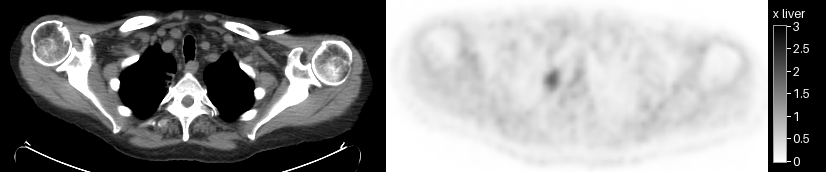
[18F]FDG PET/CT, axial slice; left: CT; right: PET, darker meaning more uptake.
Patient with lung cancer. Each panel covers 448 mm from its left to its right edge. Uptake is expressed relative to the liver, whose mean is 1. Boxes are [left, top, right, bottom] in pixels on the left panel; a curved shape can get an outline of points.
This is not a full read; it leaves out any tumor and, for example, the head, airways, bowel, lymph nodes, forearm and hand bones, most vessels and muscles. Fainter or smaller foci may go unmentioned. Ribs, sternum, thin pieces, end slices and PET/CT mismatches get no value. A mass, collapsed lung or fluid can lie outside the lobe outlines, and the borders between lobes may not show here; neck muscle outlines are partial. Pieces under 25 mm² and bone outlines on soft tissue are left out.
Level of the thoracic inlet.
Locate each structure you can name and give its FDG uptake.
| Structure | Location | Uptake |
|---|---|---|
| upper lobe of the left lung | [204, 53, 253, 119] | about 0.2 x liver |
| upper lobe of the right lung | [119, 45, 175, 117] | about 0.3 x liver |
| left paraspinal muscles | [191, 116, 215, 137] | about 0.4 x liver |
| right paraspinal muscles | [155, 114, 180, 137] | about 0.4 x liver |
| left clavicle | [227, 23, 259, 39] | - |
| right clavicle | [120, 17, 152, 32] | - |
| left humerus | [311, 41, 351, 84] | about 0.2 x liver |
| right humerus | [31, 21, 72, 65] | about 0.3 x liver |
| left scapula | outline 297,48 301,48 302,58 310,65 322,86 291,107 278,122 262,129 251,138 248,134 254,125 287,90 289,80 286,66 290,53 | about 0.5 x liver |
| right scapula | outline 81,35 86,35 92,43 94,60 87,71 90,86 120,126 117,131 114,131 112,124 94,110 62,74 55,71 79,43 | about 0.6 x liver |
| vertebrae (parts of two levels) | [173, 74, 202, 93] and outline 177,93 184,94 180,100 184,108 193,105 192,95 197,94 200,102 212,112 212,115 200,113 190,121 187,127 188,137 185,140 179,117 167,109 | about 0.7 x liver |
| right ribs | [122, 56, 137, 66] and [111, 79, 120, 90] and [160, 88, 172, 104] and [118, 107, 131, 115] | - |
| left ribs | [240, 64, 254, 76] and [254, 88, 263, 98] and [202, 91, 216, 113] and [241, 110, 257, 120] | - |
Focal uptake in the chest, right of the midline, next to the upper lobe of the right lung, at [161, 72, 170, 86]: up to 1.8 x liver.